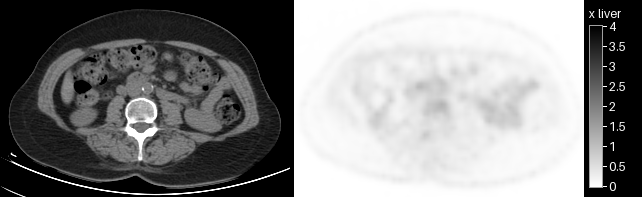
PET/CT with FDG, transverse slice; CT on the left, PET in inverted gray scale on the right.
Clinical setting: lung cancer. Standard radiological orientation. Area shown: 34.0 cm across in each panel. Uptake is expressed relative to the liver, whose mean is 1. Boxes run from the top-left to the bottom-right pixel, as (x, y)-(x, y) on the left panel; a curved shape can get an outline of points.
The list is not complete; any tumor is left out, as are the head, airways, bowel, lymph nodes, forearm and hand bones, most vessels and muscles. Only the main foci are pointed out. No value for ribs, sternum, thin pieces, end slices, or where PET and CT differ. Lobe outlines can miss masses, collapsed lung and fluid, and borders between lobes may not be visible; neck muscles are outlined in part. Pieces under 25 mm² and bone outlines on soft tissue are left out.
Abdomen.
Structures:
Right kidney: (71, 109)-(97, 126)
Liver: (61, 70)-(74, 104)
Aorta: (143, 82)-(152, 93)
Inferior vena cava: (128, 86)-(140, 95)
Left deep back muscles: (145, 133)-(191, 164); mean uptake 0.3 times the liver's
Right deep back muscles: (90, 134)-(136, 161); mean uptake 0.4 times the liver's
Left psoas: (161, 99)-(180, 124); mean uptake 0.3 times the liver's
Right psoas: (106, 96)-(123, 123); mean uptake 0.4 times the liver's
Vertebra: (124, 98)-(157, 159); mean uptake 0.8 times the liver's